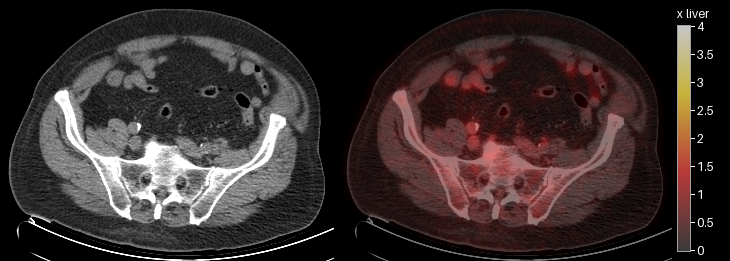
18F-FDG PET/CT, transverse slice; left: CT; right: fused PET/CT.
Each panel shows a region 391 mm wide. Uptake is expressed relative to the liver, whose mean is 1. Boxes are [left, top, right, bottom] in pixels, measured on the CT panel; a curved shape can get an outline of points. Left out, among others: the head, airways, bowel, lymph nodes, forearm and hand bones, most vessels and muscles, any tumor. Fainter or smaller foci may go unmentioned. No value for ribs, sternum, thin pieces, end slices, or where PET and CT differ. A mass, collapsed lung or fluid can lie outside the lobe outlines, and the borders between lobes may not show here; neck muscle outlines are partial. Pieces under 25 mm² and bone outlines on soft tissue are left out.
The slice passes through the pelvis.
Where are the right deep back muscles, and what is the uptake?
At [132, 201, 152, 221]; mean uptake 0.5 times the liver's.
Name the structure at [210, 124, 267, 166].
Left iliopsoas, mean uptake 0.3 times the liver's.
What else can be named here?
Right gluteus maximus: [61, 185, 109, 214]; mean uptake 0.3 times the liver's
Right gluteus medius: outline 45,118 51,120 62,146 86,164 100,179 104,187 101,195 84,190 47,165 39,142 40,127; mean uptake 0.4 times the liver's
Left ilium: outline 272,114 282,117 284,125 275,137 270,156 228,186 204,220 198,224 191,223 190,208 209,187 212,172 217,168 235,169 250,162 264,145; mean uptake 0.6 times the liver's
Left gluteus medius: [219, 141, 293, 207]; mean uptake 0.3 times the liver's
Right gluteus minimus: outline 55,107 59,109 63,117 66,134 78,153 68,149 61,140 54,113
Right ilium: outline 61,91 68,94 76,129 83,142 100,155 115,158 117,177 129,200 129,218 120,215 110,204 108,191 95,165 70,141 64,112 55,100 55,95; mean uptake 0.7 times the liver's
Right iliac artery: [128, 122, 139, 133]
Left gluteus maximus: [212, 207, 255, 224]; mean uptake 0.3 times the liver's
Sacrum: [116, 143, 211, 215]; mean uptake 0.7 times the liver's
Left iliac vein: [177, 137, 202, 157]
Right iliac vein: [129, 136, 140, 149]
Right iliopsoas: [76, 113, 128, 155]; mean uptake 0.5 times the liver's
Left iliac artery: [199, 143, 210, 152]
Left deep back muscles: [163, 205, 186, 225]; mean uptake 0.4 times the liver's